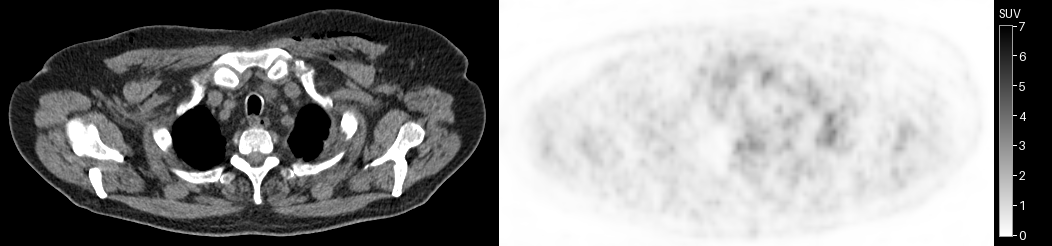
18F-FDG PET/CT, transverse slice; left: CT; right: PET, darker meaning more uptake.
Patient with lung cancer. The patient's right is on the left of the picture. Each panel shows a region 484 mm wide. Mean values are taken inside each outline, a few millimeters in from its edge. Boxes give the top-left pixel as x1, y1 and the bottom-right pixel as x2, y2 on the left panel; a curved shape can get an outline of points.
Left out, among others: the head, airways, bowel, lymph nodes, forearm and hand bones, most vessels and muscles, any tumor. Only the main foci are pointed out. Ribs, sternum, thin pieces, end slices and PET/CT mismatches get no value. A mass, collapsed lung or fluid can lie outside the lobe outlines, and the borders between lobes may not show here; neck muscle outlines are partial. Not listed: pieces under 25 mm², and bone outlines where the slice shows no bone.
Lower neck and top of the chest.
Left upper lobe, x1=289 y1=105 x2=328 y2=158, SUVmean about 0.8. Right upper lobe x1=173 y1=107 x2=223 y2=167: SUVmean about 0.5. The left thyroid lobe is at x1=257 y1=83 x2=277 y2=101. The left deep back muscles are at x1=263 y1=173 x2=295 y2=203, SUVmean about 0.7. The right deep back muscles are at x1=216 y1=175 x2=251 y2=201, SUVmean about 0.6. Left clavicle, x1=267 y1=59 x2=289 y2=78, SUVmean about 1.7. The right clavicle is at x1=209 y1=67 x2=238 y2=86, SUVmean about 1.9. The right humerus is at x1=65 y1=117 x2=94 y2=147. Left scapula outline 407,122 418,124 424,134 421,142 404,155 406,175 400,194 394,195 394,164 389,160 373,163 393,143 401,126: SUVmean about 1.3. Right scapula, outline 94,127 103,143 123,155 121,161 106,160 99,164 103,197 96,193 89,179 89,171 97,163 90,157 78,155 73,149, SUVmean about 1.0. Sternum at x1=221 y1=49 x2=281 y2=71. The vertebrae (parts of two levels) are at x1=240 y1=128 x2=272 y2=154 and outline 235,156 236,161 246,162 253,168 262,167 267,159 279,161 269,168 260,181 259,203 255,201 252,179 232,163 and x1=281 y1=168 x2=292 y2=178 and x1=221 y1=173 x2=232 y2=181, SUVmean about 1.9. Right ribs at x1=176 y1=87 x2=202 y2=114 and x1=155 y1=130 x2=171 y2=150 and x1=175 y1=169 x2=220 y2=181. Left ribs at x1=303 y1=73 x2=331 y2=106 and x1=341 y1=115 x2=356 y2=138 and outline 341,153 342,155 334,163 323,167 319,171 310,172 309,174 294,172 295,166 323,164 336,158.
There is a focus of increased uptake in the lower neck or upper chest, left of the midline, next to the left upper lobe (peak SUV 3.6 in this picture), at x1=328 y1=115 x2=333 y2=125. There is a focus of increased uptake in the lower neck or upper chest, left of the midline, next to the left upper lobe (peak SUV 3.4 in this picture), at x1=327 y1=129 x2=336 y2=143.